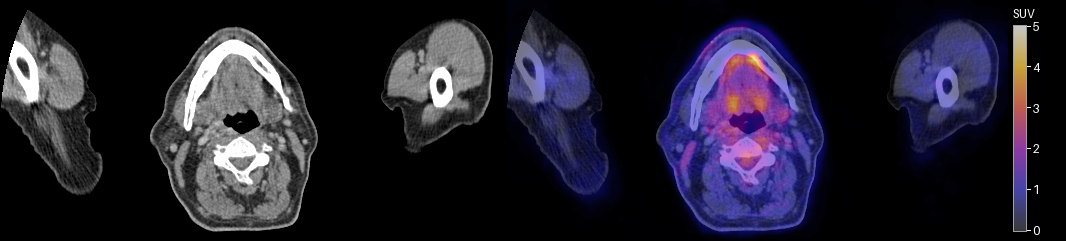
18F-FDG PET/CT, axial view; left: CT; right: fused PET/CT.
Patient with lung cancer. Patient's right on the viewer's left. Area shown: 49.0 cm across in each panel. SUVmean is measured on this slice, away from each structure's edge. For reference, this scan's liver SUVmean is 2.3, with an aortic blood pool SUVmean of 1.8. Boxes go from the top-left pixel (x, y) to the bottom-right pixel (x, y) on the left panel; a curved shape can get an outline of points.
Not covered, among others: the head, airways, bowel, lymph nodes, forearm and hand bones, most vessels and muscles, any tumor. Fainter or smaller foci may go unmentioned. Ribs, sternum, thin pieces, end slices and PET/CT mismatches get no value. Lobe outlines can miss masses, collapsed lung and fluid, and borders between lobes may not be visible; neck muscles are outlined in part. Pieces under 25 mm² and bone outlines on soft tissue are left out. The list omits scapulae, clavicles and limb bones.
Level of the middle cervical spine.
Cervical vertebra, (214, 137) to (268, 184) and (263, 143) to (271, 150), SUVmean 1.9.
Focal uptake at the level of the middle of the neck, over 4 cm in front of the spine, near the midline, at (241, 55) to (254, 69): peak SUV 4.6 in this picture. There is a focus of increased uptake at the level of the middle of the neck, left of the midline, in front of the spine (peak SUV 3.2 in this picture), at (251, 100) to (255, 106).